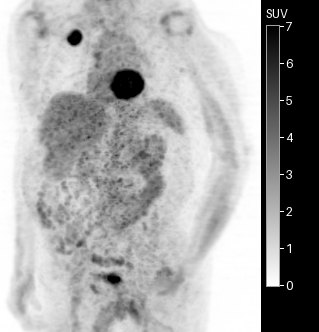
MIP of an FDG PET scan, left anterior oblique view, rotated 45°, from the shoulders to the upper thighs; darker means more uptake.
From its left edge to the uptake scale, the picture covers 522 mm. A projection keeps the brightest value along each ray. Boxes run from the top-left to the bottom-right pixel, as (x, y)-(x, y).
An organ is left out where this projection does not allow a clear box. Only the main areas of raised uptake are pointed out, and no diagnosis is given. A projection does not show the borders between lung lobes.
| Structure | Location | Uptake |
|---|---|---|
| heart | (81, 62)-(146, 104) | peak above SUV 7, the top of the scale |
| liver | (33, 91)-(121, 189) | projected value about SUV 3.3 |
| spleen | (137, 96)-(185, 135) | projected value about SUV 2.7 |
| left kidney | (138, 130)-(168, 180) | peak SUV 5.4 in this picture |
| right kidney | (71, 140)-(101, 188) | peak SUV 4.3 in this picture |
| urinary bladder | (85, 263)-(124, 288) | peak above SUV 7, the top of the scale |
There is a focus of increased uptake in the right lung field, in or next to the right upper lobe (peak above SUV 7, the top of the scale), at (65, 28)-(83, 47). Focal uptake in the chest, right of the midline, at (93, 52)-(101, 59): peak SUV 4.5 in this picture.
Further areas of uptake project over the abdomen or pelvis at (128, 299)-(139, 315), (137, 149)-(150, 159), (91, 254)-(102, 263), (114, 259)-(124, 266) and (75, 239)-(83, 246); highest among them: peak SUV 5.2 in this picture.